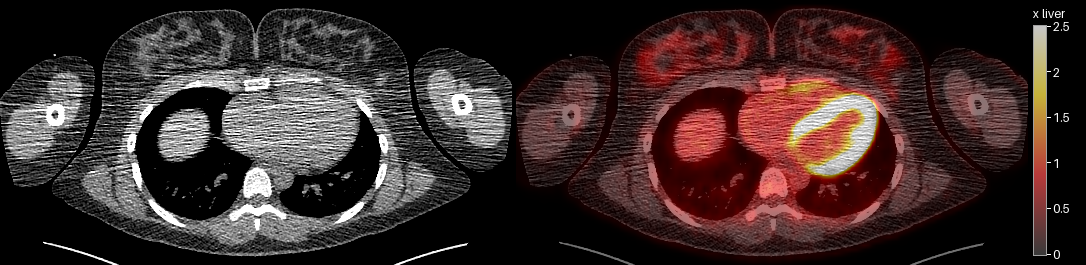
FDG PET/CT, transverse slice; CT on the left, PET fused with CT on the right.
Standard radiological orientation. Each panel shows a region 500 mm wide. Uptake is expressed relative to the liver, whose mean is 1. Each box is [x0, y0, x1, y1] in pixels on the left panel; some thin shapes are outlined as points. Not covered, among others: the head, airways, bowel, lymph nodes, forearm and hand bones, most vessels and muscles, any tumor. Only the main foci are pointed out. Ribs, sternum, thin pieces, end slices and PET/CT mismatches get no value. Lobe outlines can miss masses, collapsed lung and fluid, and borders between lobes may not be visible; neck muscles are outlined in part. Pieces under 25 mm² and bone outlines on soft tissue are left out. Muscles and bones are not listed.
Level of the lung bases and upper abdomen.
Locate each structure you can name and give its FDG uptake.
| Structure | Location | Uptake |
|---|---|---|
| liver | [166, 117, 198, 153] | - |
| left lower lobe | [281, 158, 378, 217] | mean uptake 0.4 times the liver's |
| right lower lobe | [135, 126, 251, 220] | mean uptake 0.4 times the liver's |
| right middle lobe | [143, 87, 229, 137] | mean uptake 0.3 times the liver's |
| left upper lobe | [344, 112, 380, 160] | mean uptake 0.3 times the liver's |
| myocardium | outline 328,101 350,105 356,116 356,134 344,155 334,163 325,167 304,166 304,161 319,161 337,149 348,134 346,113 340,107 324,107 279,134 277,128 303,108 | above 2.5 times the liver's mean, the top of the scale |
| left atrium | [257, 138, 302, 164] | mean uptake 1.1 times the liver's |
| right atrium | [223, 102, 273, 151] | mean uptake 0.8 times the liver's |
| left ventricle | [280, 108, 348, 161] | mean uptake 1.3 times the liver's |
| right ventricle | [257, 87, 333, 129] | mean uptake 0.9 times the liver's |
| aorta | [273, 170, 294, 189] | mean uptake 0.8 times the liver's |